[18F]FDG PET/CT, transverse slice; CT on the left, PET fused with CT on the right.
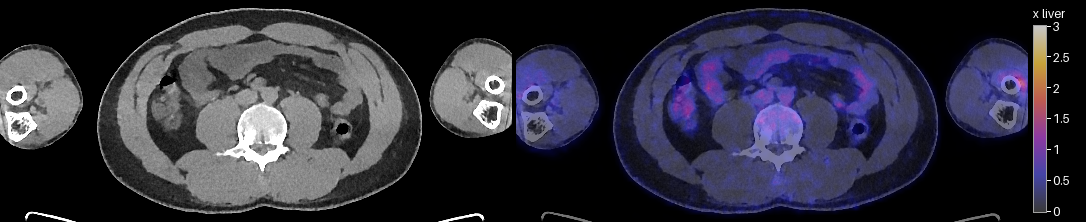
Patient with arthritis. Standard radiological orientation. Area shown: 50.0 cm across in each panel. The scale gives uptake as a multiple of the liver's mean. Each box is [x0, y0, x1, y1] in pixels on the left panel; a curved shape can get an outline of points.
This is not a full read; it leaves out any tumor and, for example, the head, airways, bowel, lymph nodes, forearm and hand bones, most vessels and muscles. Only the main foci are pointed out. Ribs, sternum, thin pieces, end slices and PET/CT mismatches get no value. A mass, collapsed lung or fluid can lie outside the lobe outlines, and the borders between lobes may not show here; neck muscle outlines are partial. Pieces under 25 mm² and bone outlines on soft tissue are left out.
Abdominal level.
Structures:
Aorta: [261, 87, 277, 103]
IVC: [236, 90, 257, 104]; about 0.8 x liver
Left paraspinal muscles: [268, 155, 336, 199]; about 0.2 x liver
Right paraspinal muscles: [189, 160, 257, 202]; about 0.2 x liver
Left psoas muscle: [283, 97, 319, 145]; about 0.2 x liver
Right psoas muscle: [197, 100, 237, 145]; about 0.2 x liver
Vertebra: [229, 104, 286, 172]; about 0.7 x liver